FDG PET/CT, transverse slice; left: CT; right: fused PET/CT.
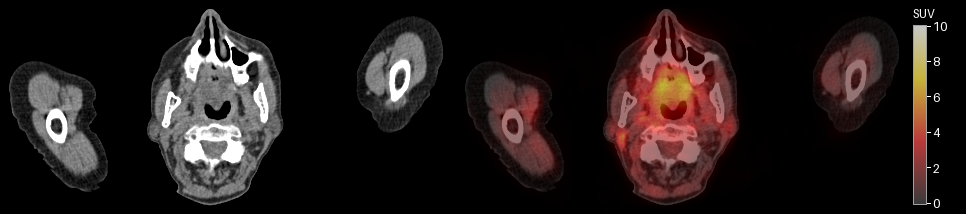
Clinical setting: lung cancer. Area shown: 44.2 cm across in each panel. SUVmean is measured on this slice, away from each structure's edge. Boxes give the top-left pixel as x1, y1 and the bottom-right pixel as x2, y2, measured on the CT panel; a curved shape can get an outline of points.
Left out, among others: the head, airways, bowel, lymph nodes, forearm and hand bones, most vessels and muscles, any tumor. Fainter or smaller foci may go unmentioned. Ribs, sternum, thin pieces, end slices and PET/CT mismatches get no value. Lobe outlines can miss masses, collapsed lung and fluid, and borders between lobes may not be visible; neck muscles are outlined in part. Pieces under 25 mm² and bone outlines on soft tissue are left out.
Level of the upper cervical spine.
The left humerus is at x1=389 y1=59 x2=409 y2=101, SUVmean 1.1. The right humerus is at x1=46 y1=108 x2=66 y2=143, SUVmean 1.2. Cervical vertebrae (parts of two levels) x1=186 y1=124 x2=243 y2=163 and x1=184 y1=142 x2=195 y2=159 and x1=209 y1=160 x2=217 y2=172: SUVmean 2.8.
An area of increased uptake lies at the level of the upper neck, near the midline, next to the spine, covering x1=181 y1=65 x2=246 y2=127; peak SUV 7.3 in this picture. Focal uptake at the level of the upper neck, far right of the midline, at x1=162 y1=131 x2=170 y2=145: peak SUV 4.9 in this picture.